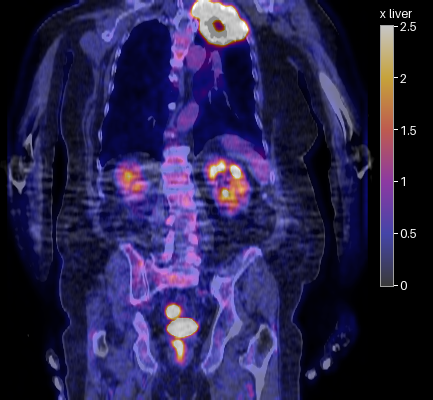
PET/CT with FDG, coronal reformat; PET fused with CT.
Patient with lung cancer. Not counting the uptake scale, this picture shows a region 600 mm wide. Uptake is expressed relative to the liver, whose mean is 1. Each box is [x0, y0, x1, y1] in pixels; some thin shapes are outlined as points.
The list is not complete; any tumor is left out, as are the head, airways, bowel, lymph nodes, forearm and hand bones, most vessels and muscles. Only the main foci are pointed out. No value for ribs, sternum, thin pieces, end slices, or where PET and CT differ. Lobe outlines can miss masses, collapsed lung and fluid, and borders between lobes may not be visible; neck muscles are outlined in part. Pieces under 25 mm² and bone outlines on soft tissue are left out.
The plane lies in the back part of the trunk.
Outlined structures:
- Bladder: [169, 322, 193, 333]; peak above the display maximum of 2.5 x liver
- Left kidney: [204, 159, 250, 215]; about 1.7 x liver
- Right kidney: [114, 162, 150, 202]; about 1.4 x liver
- Lower lobe of the left lung: [193, 47, 263, 155] and [195, 34, 205, 46]; about 0.3 x liver
- Lower lobe of the right lung: [100, 53, 173, 165]; about 0.2 x liver
- Upper lobe of the left lung: [226, 41, 250, 61]
- Upper lobe of the right lung: [120, 22, 170, 61]; about 0.2 x liver
- Spleen: [221, 134, 268, 183]; about 0.8 x liver
- Aorta: [177, 103, 197, 130] and [187, 44, 206, 71]; about 0.8 x liver
- Pulmonary artery: [216, 56, 221, 71]
- Left paraspinal muscles: [184, 0, 195, 8]
- Right paraspinal muscles: [161, 0, 176, 18]; about 0.4 x liver
- Right gluteus maximus: [88, 297, 102, 327]
- Left gluteus medius: [242, 259, 276, 321]; about 0.3 x liver
- Right gluteus medius: [100, 250, 127, 308]; about 0.5 x liver
- Left gluteus minimus: outline 237,287 239,287 241,305 244,311 247,312 249,318 252,319 252,324 249,324 248,321 245,321 244,318 238,315 237,306 234,302 234,294
- Left psoas muscle: [196, 194, 213, 249]; about 0.4 x liver
- Left iliopsoas muscle: [222, 262, 237, 274]
- Right psoas muscle: [150, 191, 163, 230]; about 0.5 x liver
- Left iliac bone, acetabulum and ischium: outline 250,247 258,247 261,255 256,256 251,265 248,265 245,271 241,272 233,284 233,305 237,318 241,322 239,330 230,337 230,340 226,341 222,350 222,358 217,368 209,371 208,374 204,374 201,362 204,361 209,352 212,328 220,308 219,300 214,293 215,278 230,278 231,275 235,275 241,268 243,256; about 0.6 x liver
- Right iliac bone: [119, 244, 146, 305]; about 0.8 x liver
- Right pelvic bone: [133, 312, 156, 374]; about 0.6 x liver
- Sacrum: [144, 259, 197, 296] and [212, 281, 214, 286]; about 0.9 x liver
- Left femur: [240, 325, 276, 399]; about 0.3 x liver
- Right femur: [92, 331, 107, 355]
- Left humerus: outline 319,72 326,75 330,83 336,87 341,102 348,112 352,128 348,136 344,136 340,119 329,102 327,94 324,93 and [276, 0, 282, 2]; about 0.2 x liver
- Right humerus: [26, 134, 31, 149]
- Left scapula: [253, 0, 271, 11]; about 0.5 x liver
- Right scapula: outline 127,0 138,0 139,3 149,3 149,5 148,8 137,8 136,11 130,11 125,18 120,18 114,28 113,36 110,37 107,43 102,36 104,31 112,31 116,24 116,19 122,15 122,12 127,12 128,9 133,8; about 0.5 x liver
- Vertebrae (parts of 13 levels): [177, 0, 183, 8] and [193, 0, 200, 8] and [174, 9, 191, 18] and [170, 19, 193, 40] and [172, 37, 190, 52] and [172, 50, 185, 65] and [171, 62, 173, 65] and [167, 147, 181, 152] and [163, 153, 190, 168] and [162, 169, 191, 190] and [166, 191, 195, 211] and [166, 212, 196, 230] and [152, 231, 173, 246] and [188, 234, 197, 243] and [151, 244, 171, 261] and [187, 247, 192, 249] and [170, 253, 200, 271]; about 1.0 x liver
- Right ribs: [135, 19, 148, 24] and [160, 19, 167, 21] and [122, 34, 128, 43] and [115, 50, 119, 58] and [111, 66, 115, 74] and [108, 84, 113, 93] and [104, 103, 107, 115] and [99, 131, 101, 140] and [97, 159, 100, 171] and [99, 191, 102, 196]
- Left ribs: outline 199,0 217,0 218,3 224,3 225,6 230,6 230,8 235,9 235,11 227,11 226,8 219,8 218,5 206,5 205,2 199,2 and [195, 19, 197, 27] and [241, 22, 247, 30] and [247, 37, 252, 43] and [250, 53, 255, 61] and [253, 69, 257, 80] and [253, 91, 258, 102] and [255, 116, 261, 127] and [263, 141, 267, 152] and [270, 172, 274, 180]
Increased uptake in or close to the bladder lies at [166, 306, 197, 336]; peak above the display maximum of 2.5 x liver. Increased uptake in or close to the left kidney lies at [210, 162, 224, 177], [222, 187, 231, 196] and [230, 166, 241, 177]; highest among them: peak above the display maximum of 2.5 x liver. On PET there is increased uptake at [126, 172, 130, 177], in or next to the right kidney (up to 2.3 x liver).
An area of increased uptake lies in the chest, left of the midline, next to the lower lobe of the left lung, covering [190, 0, 249, 46]; peak above the display maximum of 2.5 x liver.
Further areas of uptake in the abdomen or pelvis: [173, 341, 182, 355]; peak above the display maximum of 2.5 x liver.